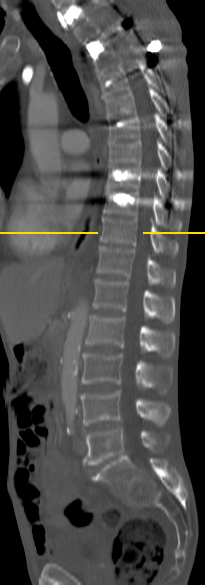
Sagittal CT along the spine; the yellow line, broken over the vertebra, marks the level of the next picture.
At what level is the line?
The line runs through the body of T11.
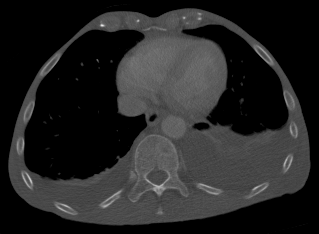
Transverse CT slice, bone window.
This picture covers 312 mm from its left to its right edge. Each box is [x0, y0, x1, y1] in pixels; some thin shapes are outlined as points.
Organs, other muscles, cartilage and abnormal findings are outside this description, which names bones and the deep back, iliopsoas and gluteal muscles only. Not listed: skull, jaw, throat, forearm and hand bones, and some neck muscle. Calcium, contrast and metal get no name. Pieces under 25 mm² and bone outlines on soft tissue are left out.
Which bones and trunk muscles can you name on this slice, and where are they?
Part of T10: [157, 207, 162, 214]. The T11 vertebra is at [128, 135, 188, 201]. The left deep back muscles are at [165, 192, 219, 217]. Right deep back muscles: [105, 199, 153, 218]. Right ribs at [40, 55, 59, 75] and [23, 101, 33, 123] and [17, 138, 23, 154] and [21, 172, 33, 189] and [100, 190, 120, 206] and [55, 202, 77, 214]. Left ribs: [254, 45, 273, 64] and [283, 91, 294, 109] and [289, 122, 297, 137] and [283, 155, 291, 174] and [245, 182, 267, 198] and [197, 182, 220, 194].